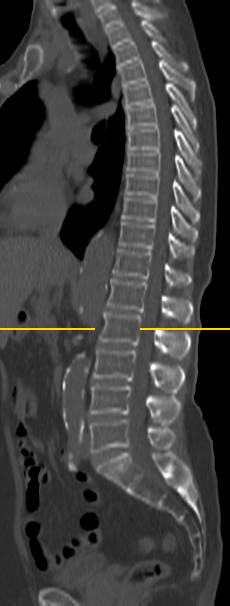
Sagittal CT along the spine; the yellow line, broken over the vertebra, marks the level of the next picture.
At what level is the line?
The line runs through the body of L2.
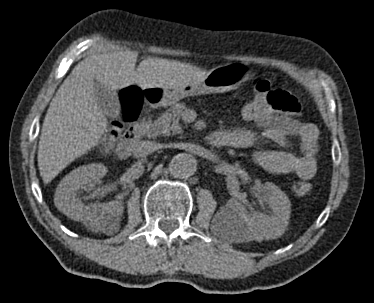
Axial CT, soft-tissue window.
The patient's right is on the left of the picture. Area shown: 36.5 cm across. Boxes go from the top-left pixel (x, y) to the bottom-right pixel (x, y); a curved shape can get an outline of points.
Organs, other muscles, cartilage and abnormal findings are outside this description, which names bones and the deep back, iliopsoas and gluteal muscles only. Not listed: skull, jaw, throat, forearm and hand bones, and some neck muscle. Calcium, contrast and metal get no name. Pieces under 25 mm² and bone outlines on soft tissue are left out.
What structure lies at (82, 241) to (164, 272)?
Right paraspinal muscles.
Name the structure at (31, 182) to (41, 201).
Right rib 11.
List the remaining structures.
Right rib 12: (61, 225) to (77, 235)
Left rib 12: (276, 244) to (292, 252)
Right psoas muscle: (128, 192) to (140, 224)
Left psoas muscle: (196, 190) to (214, 226)
Left paraspinal muscles: (175, 239) to (247, 277)
Left rib 10: (332, 141) to (340, 161)
Left rib 11: (318, 207) to (329, 226)
Right rib 9: (59, 58) to (70, 75)
Right rib 10: (30, 116) to (38, 137)
L2: (130, 181) to (210, 243)